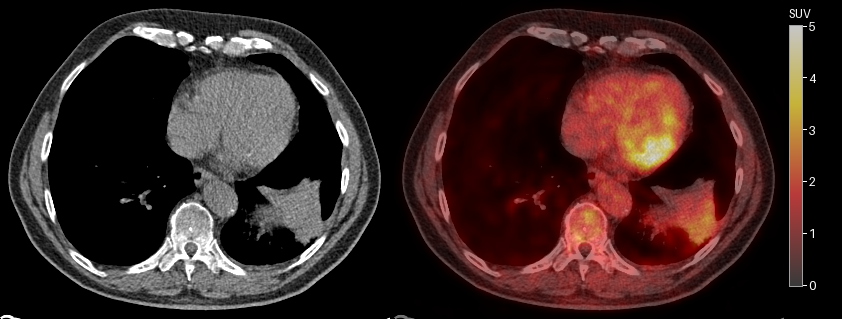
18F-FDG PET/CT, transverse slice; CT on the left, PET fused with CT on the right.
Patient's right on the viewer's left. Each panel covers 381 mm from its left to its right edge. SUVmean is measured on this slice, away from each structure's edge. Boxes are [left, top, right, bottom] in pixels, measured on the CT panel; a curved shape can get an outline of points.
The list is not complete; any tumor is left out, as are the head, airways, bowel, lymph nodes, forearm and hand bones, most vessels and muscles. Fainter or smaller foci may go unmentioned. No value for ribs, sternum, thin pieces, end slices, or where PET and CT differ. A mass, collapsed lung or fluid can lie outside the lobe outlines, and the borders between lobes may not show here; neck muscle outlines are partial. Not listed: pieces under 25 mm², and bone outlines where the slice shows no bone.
Level of the lung bases and upper abdomen.
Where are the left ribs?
At [310, 75, 328, 94] and [337, 121, 346, 145] and [341, 169, 348, 192] and [286, 238, 323, 269] and outline 214,240 223,256 243,270 244,274 232,273 221,267 211,250 211,244.
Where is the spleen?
At [270, 189, 317, 225].
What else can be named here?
Left atrium: [221, 150, 236, 163]
Right ribs: [61, 64, 83, 92] and [41, 133, 51, 160] and [46, 190, 55, 222] and outline 168,238 171,246 154,266 142,271 130,271 132,267 155,255 and [72, 252, 106, 276]
Right paraspinal muscles: [130, 266, 183, 289]; mean SUV 1.1
Right ventricle: [192, 69, 263, 129]; mean SUV 1.8
Left paraspinal muscles: [193, 266, 252, 294]; mean SUV 1.2
Right atrium: [166, 97, 217, 159]; mean SUV 1.4
Upper lobe of the left lung: outline 267,53 283,56 293,64 319,95 340,141 339,176 336,172 321,169 309,151 284,152 300,132 301,100 294,86 274,66 255,62 249,57; mean SUV 0.3
Vertebrae (parts of two levels): [160, 203, 217, 271] and [186, 264, 194, 279]; mean SUV 2.1
Left ventricle: [226, 83, 289, 162]; mean SUV 2.7
Lower lobe of the right lung: [49, 120, 194, 265]; mean SUV 0.5
Heart muscle: outline 264,75 279,75 291,84 299,112 285,151 271,165 259,171 246,171 238,163 262,157 283,134 289,119 289,93 279,82 260,86 249,98 225,146 221,142 221,126 240,93; mean SUV 2.3
Middle lobe of the right lung: [55, 36, 188, 139]; mean SUV 0.3
Aorta: [203, 181, 237, 217]; mean SUV 1.8
Lower lobe of the left lung: outline 303,152 309,152 324,172 336,173 338,177 340,173 339,191 325,218 322,217 321,202 323,179 319,175 313,178 306,171 295,183 282,186 247,182 283,153 297,155 and [221, 211, 301, 263] and [236, 182, 261, 206]; mean SUV 0.5